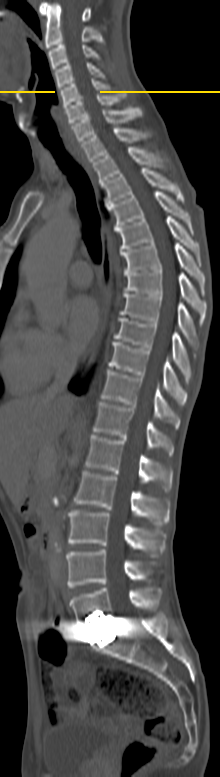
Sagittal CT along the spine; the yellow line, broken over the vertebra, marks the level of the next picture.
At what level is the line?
Level: C5.
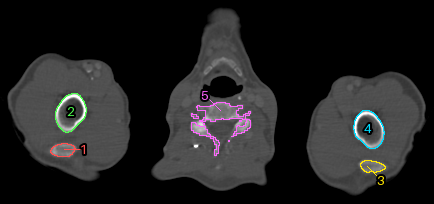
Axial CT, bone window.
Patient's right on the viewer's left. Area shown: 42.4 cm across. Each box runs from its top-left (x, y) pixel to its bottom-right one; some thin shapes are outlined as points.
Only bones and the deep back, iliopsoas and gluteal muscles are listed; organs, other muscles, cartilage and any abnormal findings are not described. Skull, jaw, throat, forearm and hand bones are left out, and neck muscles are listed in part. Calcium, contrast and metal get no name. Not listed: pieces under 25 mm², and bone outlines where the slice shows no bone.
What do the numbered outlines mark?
1: right scapula
2: right humerus
3: left scapula
4: left humerus
5: C5 vertebra
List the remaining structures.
Part of C6: (234, 120) to (245, 127)